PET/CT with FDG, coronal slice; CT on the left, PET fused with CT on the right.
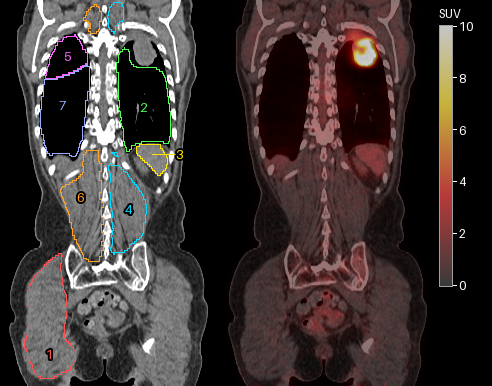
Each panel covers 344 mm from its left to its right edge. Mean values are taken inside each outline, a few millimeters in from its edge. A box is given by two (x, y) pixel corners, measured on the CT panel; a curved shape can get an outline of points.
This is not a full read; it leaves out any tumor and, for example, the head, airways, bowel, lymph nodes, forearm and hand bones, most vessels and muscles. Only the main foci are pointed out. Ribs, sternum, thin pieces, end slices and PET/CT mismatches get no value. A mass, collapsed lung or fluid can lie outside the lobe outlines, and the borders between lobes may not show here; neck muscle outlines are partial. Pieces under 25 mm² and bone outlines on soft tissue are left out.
The plane lies in the back part of the trunk.
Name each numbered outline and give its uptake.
1: right gluteus maximus, SUVmean about 0.5
2: left lower lobe, SUVmean about 0.6
3: spleen, SUVmean about 2.0
4: left deep back muscles, SUVmean about 0.7
5: right upper lobe, SUVmean about 0.4
6: right deep back muscles, SUVmean about 0.6
7: right lower lobe, SUVmean about 0.5
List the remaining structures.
Left kidney: (135, 159)-(148, 171)
Liver: (54, 156)-(68, 166)
Left upper lobe: (154, 56)-(164, 74) and (125, 43)-(130, 50)
Left gluteus maximus: (136, 259)-(190, 385); SUVmean about 0.5
Left gluteus medius: (149, 249)-(153, 259)
Left ilium: (132, 242)-(148, 289); SUVmean about 1.5
Left ischium: (143, 337)-(153, 351)
Right ilium: (65, 244)-(81, 282); SUVmean about 0.8
Sacrum: (74, 260)-(135, 289); SUVmean about 1.1
Left scapula: outline (172, 0) (179, 0) (179, 5) (168, 22) (176, 52) (177, 81) (175, 81) (176, 62) (172, 37) (167, 26) (158, 20) (159, 17) (161, 19) (167, 17) (171, 12); SUVmean about 0.9
Right scapula: outline (37, 0) (42, 0) (43, 16) (46, 19) (54, 19) (54, 21) (46, 25) (39, 34) (34, 56) (35, 68) (32, 70) (33, 52) (38, 34) (43, 25)
Vertebrae (parts of 17 levels): (102, 6)-(105, 12) and (102, 19)-(106, 25) and (83, 22)-(89, 27) and (118, 22)-(122, 31) and (98, 28)-(110, 38) and (86, 34)-(117, 48) and (94, 47)-(98, 55) and (107, 49)-(111, 57) and (94, 64)-(99, 76) and (105, 64)-(112, 78) and (93, 79)-(99, 91) and (104, 79)-(114, 93) and (94, 94)-(99, 102) and (106, 94)-(112, 104) and (94, 107)-(98, 117) and (108, 109)-(111, 115) and (92, 120)-(94, 123) and (90, 120)-(114, 143) and (112, 141)-(117, 147) and (90, 144)-(94, 147) and (100, 148)-(106, 160) and (102, 167)-(107, 179) and (102, 187)-(107, 199) and (102, 206)-(109, 218) and (102, 221)-(110, 233) and (104, 232)-(109, 246) and (104, 247)-(108, 258); SUVmean about 1.3
Right ribs: (57, 22)-(73, 31) and (78, 34)-(86, 42) and (47, 37)-(56, 48) and (87, 47)-(92, 53) and (41, 54)-(49, 63) and (90, 60)-(93, 68) and (39, 67)-(45, 78) and (90, 75)-(93, 85) and (37, 84)-(42, 96) and (89, 86)-(93, 98) and (87, 103)-(92, 113) and (35, 105)-(39, 117) and (85, 120)-(90, 128) and (35, 126)-(39, 136) and (81, 141)-(86, 149) and (41, 148)-(45, 156) and (49, 165)-(54, 173) and (66, 171)-(76, 177)
Left ribs: outline (126, 22) (136, 22) (137, 24) (148, 26) (153, 30) (156, 36) (146, 29) (143, 29) (142, 27) (127, 27) (126, 25) (124, 27) (124, 24) and (118, 36)-(124, 40) and (158, 45)-(164, 53) and (113, 47)-(117, 55) and (163, 60)-(169, 68) and (111, 60)-(115, 70) and (167, 75)-(172, 85) and (113, 75)-(115, 83) and (113, 88)-(116, 98) and (169, 90)-(174, 102) and (113, 103)-(117, 113) and (171, 111)-(174, 119) and (115, 118)-(120, 128) and (172, 127)-(176, 140) and (117, 139)-(122, 145) and (169, 152)-(173, 162) and (122, 161)-(128, 168) and (164, 172)-(167, 183) and (157, 187)-(160, 192)
An area of increased uptake lies in the chest, left of the midline, next to the left lower lobe and the left upper lobe, covering (127, 30)-(159, 66); peak over SUV 10, where the scale ends.